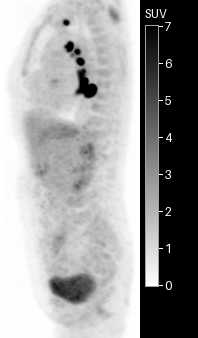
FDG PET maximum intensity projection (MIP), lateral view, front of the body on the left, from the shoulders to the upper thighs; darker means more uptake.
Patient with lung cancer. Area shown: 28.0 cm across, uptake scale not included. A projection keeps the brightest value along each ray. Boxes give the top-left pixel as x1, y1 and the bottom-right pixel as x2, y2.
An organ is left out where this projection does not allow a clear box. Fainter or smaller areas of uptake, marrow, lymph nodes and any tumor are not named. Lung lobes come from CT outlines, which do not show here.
From top to bottom:
- Heart: x1=25 y1=65 x2=81 y2=119; peak SUV 3.1 in this picture
- Liver: x1=21 y1=112 x2=101 y2=201; projected value about SUV 2.3
- Urinary bladder: x1=47 y1=272 x2=97 y2=305; peak SUV 6.3 in this picture
- Kidney region: x1=66 y1=134 x2=101 y2=201; peak SUV 4.5 in this picture
Increased uptake at the level of the chest covers x1=64 y1=40 x2=98 y2=99 (peak over SUV 7, where the scale ends). There is a focus of increased uptake at the level of the chest (peak over SUV 7, where the scale ends), at x1=61 y1=17 x2=70 y2=27. Focal uptake at the level of the lower neck or upper chest, at x1=108 y1=8 x2=118 y2=21: peak SUV 3.8 in this picture.